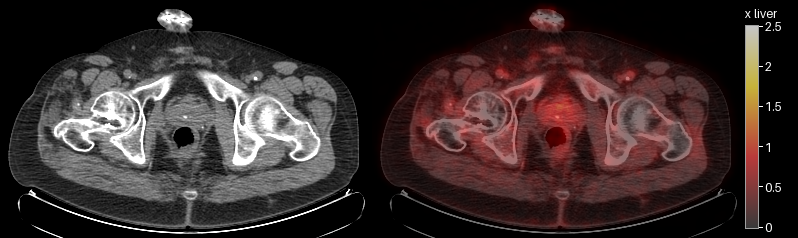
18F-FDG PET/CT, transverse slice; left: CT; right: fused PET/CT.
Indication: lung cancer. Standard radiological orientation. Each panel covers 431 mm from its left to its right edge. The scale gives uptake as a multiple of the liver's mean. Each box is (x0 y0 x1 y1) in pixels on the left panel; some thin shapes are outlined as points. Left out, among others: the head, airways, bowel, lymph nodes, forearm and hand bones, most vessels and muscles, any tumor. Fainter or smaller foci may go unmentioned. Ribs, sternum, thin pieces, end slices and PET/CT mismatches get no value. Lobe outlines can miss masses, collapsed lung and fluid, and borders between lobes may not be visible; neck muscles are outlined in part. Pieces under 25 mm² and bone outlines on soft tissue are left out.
Pelvis.
Structures:
Left femoral artery: (252 71 262 80)
Right femoral artery: (124 70 131 77)
Left femoral vein: (243 75 252 82)
Right femoral vein: (131 74 136 78)
Left gluteus maximus: (209 155 331 202); mean uptake 0.2 times the liver's
Right gluteus maximus: (43 146 168 200); mean uptake 0.3 times the liver's
Left iliopsoas: (262 77 293 106); mean uptake 0.3 times the liver's
Right iliopsoas: (96 70 119 85); mean uptake 0.4 times the liver's
Left acetabulum, superior pubic ramus and ischium: outline 211,75 241,92 246,100 240,107 239,118 264,141 247,164 237,165 232,162 235,151 236,110 230,99 221,101 212,95; mean uptake 0.4 times the liver's
Right hip bone around the acetabulum: outline 165,77 166,92 143,110 142,149 145,160 143,163 134,162 109,140 138,120 138,105 127,92; mean uptake 0.5 times the liver's
Coccyx or lowest sacrum: (183 191 196 199)
Left femur: (244 95 319 160); mean uptake 0.2 times the liver's
Right femur: (55 91 134 150); mean uptake 0.3 times the liver's